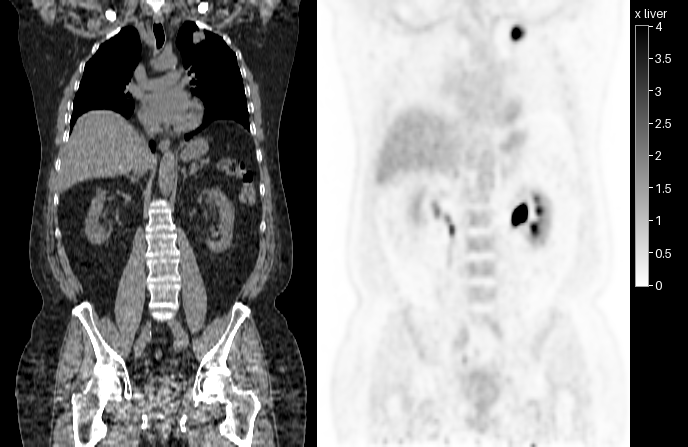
FDG PET/CT, coronal reformat; CT on the left, PET in inverted gray scale on the right.
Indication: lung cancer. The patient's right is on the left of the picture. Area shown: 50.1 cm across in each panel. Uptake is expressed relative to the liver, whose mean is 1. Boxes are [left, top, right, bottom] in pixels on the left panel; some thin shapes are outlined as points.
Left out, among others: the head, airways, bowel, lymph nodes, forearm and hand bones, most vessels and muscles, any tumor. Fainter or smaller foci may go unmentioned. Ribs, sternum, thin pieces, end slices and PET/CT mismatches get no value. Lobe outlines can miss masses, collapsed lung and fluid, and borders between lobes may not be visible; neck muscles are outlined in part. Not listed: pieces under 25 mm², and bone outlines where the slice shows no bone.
The plane lies in the middle of the trunk.
[{"structure": "left adrenal gland", "location": "[182, 172, 187, 180]"}, {"structure": "right adrenal gland", "location": "[127, 175, 138, 183]"}, {"structure": "urinary bladder", "location": "[146, 375, 179, 390]", "uptake": "peak uptake 1.2 times the liver's mean"}, {"structure": "left kidney", "location": "[202, 191, 234, 252] and [213, 231, 217, 237]", "uptake": "mean uptake 1.4 times the liver's"}, {"structure": "right kidney", "location": "[85, 191, 110, 243]"}, {"structure": "liver", "location": "[57, 109, 140, 193] and [148, 156, 156, 168]", "uptake": "here 1.1 times the whole liver's mean"}, {"structure": "left lower lobe", "location": "outline 237,84 242,84 244,91 247,124 249,127 240,124 239,121 235,121 234,118 214,118 213,121 205,124 198,133 194,133 193,137 185,140 185,134 190,134 191,131 195,131 196,128 204,124 205,106 211,102 215,94 218,91 225,91 226,88 236,88", "uptake": "mean uptake 0.2 times the liver's"}, {"structure": "right lower lobe", "location": "outline 83,97 86,97 87,100 110,100 111,103 116,103 117,106 124,106 125,109 131,109 133,106 132,112 130,115 121,115 120,112 114,112 113,108 88,108 87,112 77,116 71,127 70,119 74,112 74,100 82,100 and [150, 144, 154, 149]", "uptake": "mean uptake 0.4 times the liver's"}, {"structure": "right middle lobe", "location": "[75, 84, 133, 108]", "uptake": "mean uptake 0.3 times the liver's"}, {"structure": "left upper lobe", "location": "[177, 22, 242, 105]", "uptake": "mean uptake 0.2 times the liver's"}, {"structure": "right upper lobe", "location": "[80, 28, 140, 87]", "uptake": "mean uptake 0.2 times the liver's"}, {"structure": "pancreas", "location": "[200, 159, 208, 168]"}, {"structure": "stomach", "location": "[180, 138, 207, 162]", "uptake": "mean uptake 0.8 times the liver's"}, {"structure": "myocardium", "location": "[179, 100, 202, 130]"}, {"structure": "left atrium", "location": "[145, 91, 187, 124]", "uptake": "mean uptake 0.7 times the liver's"}, {"structure": "right atrium", "location": "[139, 106, 155, 127]"}, {"structure": "left ventricle", "location": "[182, 106, 190, 124]"}, {"structure": "aorta", "location": "[158, 150, 174, 196] and [153, 53, 176, 71]", "uptake": "mean uptake 0.8 times the liver's"}, {"structure": "right iliac artery", "location": "[134, 341, 138, 349]"}, {"structure": "left iliac vein", "location": "[168, 316, 187, 346]", "uptake": "mean uptake 0.8 times the liver's"}, {"structure": "right iliac vein", "location": "[136, 322, 149, 355]"}, {"structure": "inferior vena cava", "location": "[132, 138, 150, 174] and [141, 122, 160, 137]", "uptake": "mean uptake 0.8 times the liver's"}, {"structure": "portal and splenic vein", "location": "[191, 166, 196, 171]"}, {"structure": "pulmonary artery", "location": "[144, 72, 179, 90]", "uptake": "mean uptake 0.7 times the liver's"}, {"structure": "left gluteus medius", "location": "[242, 319, 267, 393]", "uptake": "mean uptake 0.3 times the liver's"}, {"structure": "right gluteus medius", "location": "[55, 319, 80, 396]", "uptake": "mean uptake 0.3 times the liver's"}, {"structure": "left gluteus minimus", "location": "[229, 334, 246, 387]", "uptake": "mean uptake 0.3 times the liver's"}, {"structure": "right gluteus minimus", "location": "[75, 328, 94, 387]", "uptake": "mean uptake 0.3 times the liver's"}, {"structure": "left iliopsoas", "location": "outline 180,231 184,234 187,246 190,247 204,291 204,321 201,330 206,331 211,322 214,319 218,319 219,316 223,316 224,313 231,313 226,330 223,331 217,343 205,355 201,355 200,358 199,355 196,355 194,349 194,341 197,334 189,327 184,312 183,275 180,271 182,253 177,243", "uptake": "mean uptake 0.2 times the liver's"}, {"structure": "right iliopsoas", "location": "[94, 231, 146, 355]", "uptake": "mean uptake 0.3 times the liver's"}, {"structure": "left ilium and acetabulum", "location": "outline 235,303 242,303 243,306 247,306 250,309 250,312 234,331 234,337 228,347 225,362 229,374 226,377 211,377 206,383 201,383 200,390 204,391 206,396 209,397 209,402 202,402 201,399 198,405 195,405 193,391 199,366 204,356 216,346 229,327", "uptake": "mean uptake 0.3 times the liver's"}, {"structure": "left inferior pubic (ischiopubic) ramus", "location": "[180, 416, 185, 430]"}, {"structure": "right ilium and acetabulum", "location": "outline 81,303 89,303 91,318 96,330 99,331 100,337 122,359 129,381 130,399 126,399 124,396 125,388 123,383 117,383 113,377 103,377 102,374 95,374 97,356 91,338 83,322 80,321 77,315 73,315 73,309 76,306 80,306", "uptake": "mean uptake 0.4 times the liver's"}, {"structure": "right inferior pubic (ischiopubic) ramus", "location": "[141, 416, 146, 427]"}, {"structure": "left clavicle", "location": "[199, 3, 206, 12]"}, {"structure": "right clavicle", "location": "[106, 13, 115, 21]"}, {"structure": "left femur", "location": "[204, 375, 259, 446]", "uptake": "mean uptake 0.2 times the liver's"}, {"structure": "right femur", "location": "[72, 372, 121, 446]", "uptake": "mean uptake 0.3 times the liver's"}, {"structure": "vertebrae (parts of 7 levels)", "location": "[147, 0, 163, 8] and [152, 200, 165, 205] and [147, 209, 174, 230] and [146, 234, 178, 255] and [147, 259, 179, 280] and [150, 284, 179, 308] and [155, 313, 169, 318]", "uptake": "mean uptake 0.9 times the liver's"}, {"structure": "right ribs", "location": "[107, 28, 119, 37] and [92, 44, 97, 52] and [80, 63, 83, 71] and [74, 81, 78, 90] and [67, 103, 72, 112] and [65, 116, 69, 124] and [64, 131, 67, 140] and [56, 159, 59, 171] and [54, 194, 57, 205] and [56, 231, 60, 233]"}, {"structure": "left ribs", "location": "[196, 22, 210, 30] and [224, 34, 230, 43] and [236, 50, 240, 58] and [240, 69, 245, 77] and [245, 88, 249, 96] and [248, 103, 253, 112] and [250, 122, 255, 133] and [257, 150, 261, 162] and [260, 184, 264, 196] and [260, 222, 264, 230]"}]
Increased uptake in or close to the left kidney lies at [194, 203, 210, 227], [213, 222, 222, 237] and [218, 197, 226, 215]; highest among them: peak above 4 times the liver's mean, the top of the scale.
Focal uptake in the left lung field, in or next to the left upper lobe, at [193, 25, 207, 40]: peak above 4 times the liver's mean, the top of the scale.
Further areas of uptake in the abdomen or pelvis: [133, 225, 137, 233]; peak uptake 3.1 times the liver's mean.